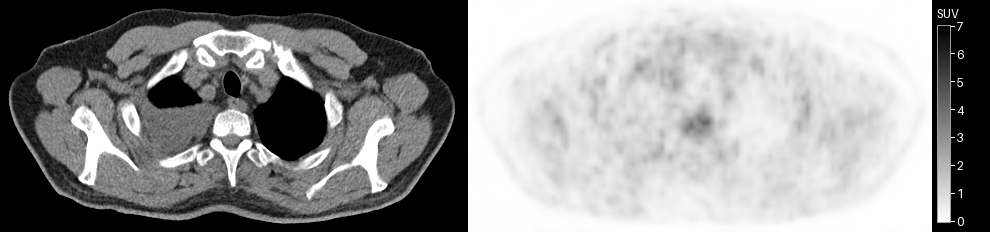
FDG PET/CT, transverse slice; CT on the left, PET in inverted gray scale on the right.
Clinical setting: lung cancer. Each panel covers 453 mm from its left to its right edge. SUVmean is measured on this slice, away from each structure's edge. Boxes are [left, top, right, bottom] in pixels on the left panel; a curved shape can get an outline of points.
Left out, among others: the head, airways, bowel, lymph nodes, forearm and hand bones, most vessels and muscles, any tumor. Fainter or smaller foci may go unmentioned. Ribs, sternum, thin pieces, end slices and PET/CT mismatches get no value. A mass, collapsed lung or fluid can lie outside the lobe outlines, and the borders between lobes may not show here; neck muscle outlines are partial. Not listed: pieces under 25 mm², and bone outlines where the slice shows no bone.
Level of the thoracic inlet.
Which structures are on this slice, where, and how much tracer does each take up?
The left upper lobe is at [256, 77, 324, 159], SUVmean about 0.5. Left thyroid lobe at [242, 77, 248, 84]. Right thyroid lobe: [217, 71, 222, 78]. The left deep back muscles are at [238, 159, 267, 185], SUVmean about 0.9. Right deep back muscles [195, 157, 226, 182]: SUVmean about 1.0. Left clavicle, [246, 50, 264, 68], SUVmean about 1.6. The right clavicle is at [196, 47, 214, 66], SUVmean about 1.6. The left scapula is at outline 385,116 394,126 393,131 377,143 377,171 385,186 373,191 367,171 360,165 353,165 336,171 309,196 307,192 316,183 354,158 370,126, SUVmean about 1.2. Right scapula outline 81,106 93,112 115,145 148,176 133,169 125,159 106,153 98,159 93,183 80,180 88,137 72,123 71,118: SUVmean about 1.4. The sternum is at [196, 30, 265, 56]. Vertebrae (parts of two levels) [213, 109, 249, 134] and [212, 140, 221, 145] and [239, 140, 251, 145] and outline 210,143 223,146 228,151 235,151 239,146 249,146 238,157 234,171 234,185 228,179 224,157 and [198, 149, 212, 164] and [248, 149, 264, 165]: SUVmean about 2.8. The right ribs are at outline 184,52 186,56 180,70 161,77 154,85 147,87 151,78 164,68 162,65 167,65 173,57 178,57 and [124, 106, 140, 134] and [161, 146, 198, 165]. Left ribs at outline 276,48 292,55 295,65 303,72 311,87 282,73 and [325, 95, 341, 127] and [255, 143, 281, 164] and [295, 149, 328, 168].